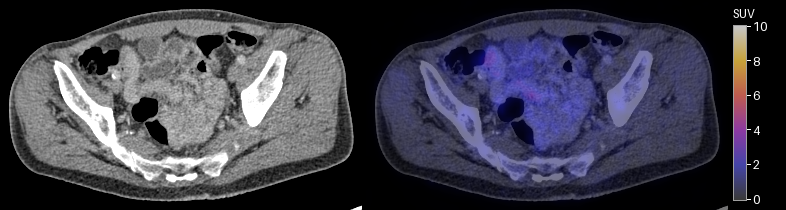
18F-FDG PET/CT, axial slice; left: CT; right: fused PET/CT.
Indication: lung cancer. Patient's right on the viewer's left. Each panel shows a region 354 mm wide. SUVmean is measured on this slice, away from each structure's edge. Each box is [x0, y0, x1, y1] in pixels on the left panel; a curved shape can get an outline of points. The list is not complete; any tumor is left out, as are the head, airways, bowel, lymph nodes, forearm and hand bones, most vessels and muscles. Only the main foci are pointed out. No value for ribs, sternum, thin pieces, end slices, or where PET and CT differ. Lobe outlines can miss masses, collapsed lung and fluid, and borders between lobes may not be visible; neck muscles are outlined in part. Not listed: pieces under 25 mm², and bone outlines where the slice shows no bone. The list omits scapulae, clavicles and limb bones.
Pelvis.
| Structure | Location | Uptake |
|---|---|---|
| left iliac artery | [236, 55, 245, 63] | - |
| right iliac artery | [112, 70, 120, 78] | - |
| left iliac vein | [227, 64, 238, 80] | - |
| right iliac vein | [112, 79, 121, 92] | - |
| left gluteus maximus | outline 323,122 332,130 332,141 323,151 269,164 235,180 222,178 227,167 256,148 | SUVmean about 0.5 |
| right gluteus maximus | outline 30,135 126,168 140,176 143,183 133,184 42,160 30,147 | SUVmean about 0.5 |
| left gluteus medius | [264, 45, 337, 135] | SUVmean about 0.7 |
| right gluteus medius | outline 27,73 34,73 41,98 52,114 92,142 97,147 95,151 30,134 22,120 18,101 19,82 | SUVmean about 0.6 |
| left gluteus minimus | [272, 50, 305, 114] | SUVmean about 0.7 |
| right gluteus minimus | outline 42,65 51,70 61,97 88,125 89,132 62,115 47,97 39,74 | SUVmean about 0.6 |
| left iliopsoas | outline 276,31 289,36 289,40 269,53 248,84 236,83 236,68 | SUVmean about 0.7 |
| right iliopsoas | [73, 70, 111, 104] and [61, 55, 69, 64] | SUVmean about 0.7 |
| left hip bone | [242, 50, 285, 126] | SUVmean about 1.2 |
| right hip bone | outline 54,61 60,61 70,70 91,100 109,107 115,124 116,143 129,153 130,162 122,162 116,157 113,150 97,139 90,126 67,105 54,71 | SUVmean about 1.1 |
| sacrum | [131, 153, 227, 182] | SUVmean about 1.0 |